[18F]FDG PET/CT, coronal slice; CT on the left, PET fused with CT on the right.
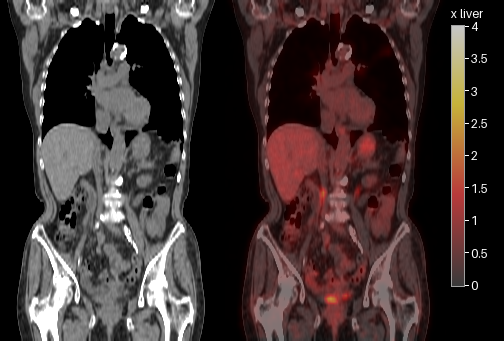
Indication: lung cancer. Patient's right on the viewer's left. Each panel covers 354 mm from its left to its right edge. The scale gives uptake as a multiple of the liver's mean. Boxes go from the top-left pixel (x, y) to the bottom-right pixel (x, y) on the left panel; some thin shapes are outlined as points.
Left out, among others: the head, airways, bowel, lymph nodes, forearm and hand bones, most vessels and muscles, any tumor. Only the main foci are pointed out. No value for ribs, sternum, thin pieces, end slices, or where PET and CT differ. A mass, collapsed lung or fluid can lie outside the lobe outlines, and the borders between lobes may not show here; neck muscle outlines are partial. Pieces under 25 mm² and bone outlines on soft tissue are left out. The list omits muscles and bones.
The plane lies in the middle of the trunk.
Left kidney at (136, 175) to (151, 187). Liver (42, 122) to (96, 202): mean uptake on this slice 1.0 times the whole liver's mean. Left lower lobe, (143, 94) to (183, 140) and (126, 131) to (136, 143), mean uptake 0.1 times the liver's. Right lower lobe (42, 103) to (94, 137) and (103, 131) to (112, 146): mean uptake 0.1 times the liver's. Right middle lobe (44, 88) to (94, 108): mean uptake 0.2 times the liver's. Left upper lobe (117, 16) to (178, 99): mean uptake 0.1 times the liver's. Right upper lobe, (44, 19) to (103, 96), mean uptake 0.1 times the liver's. Pancreas at (138, 160) to (153, 168). The spleen is at (170, 147) to (180, 162). Stomach (132, 135) to (150, 159): mean uptake 1.2 times the liver's. Left thyroid lobe: (116, 6) to (117, 15). The myocardium is at (124, 97) to (150, 127). Left atrium, (99, 88) to (133, 112), mean uptake 0.6 times the liver's. Right atrium: (96, 109) to (107, 121). The left ventricle is at (127, 100) to (144, 118), mean uptake 0.6 times the liver's. Aorta, (109, 135) to (125, 171) and (113, 47) to (122, 58), mean uptake 0.7 times the liver's. Left iliac artery at outline (123, 225) (126, 225) (126, 227) (129, 228) (131, 240) (134, 244) (136, 244) (140, 256) (137, 256) (135, 247) (132, 243) (130, 243) (126, 235) (124, 234). The right iliac artery is at (95, 225) to (98, 231) and (78, 257) to (80, 265). The left iliac vein is at (105, 222) to (122, 237) and (136, 257) to (141, 268). Right iliac vein: (78, 266) to (80, 271). Inferior vena cava at (93, 141) to (101, 209) and (96, 113) to (109, 134). Pulmonary artery, (97, 63) to (129, 87), mean uptake 0.6 times the liver's.
There is increased uptake at (102, 297) to (109, 299) (peak uptake 2.3 times the liver's mean).